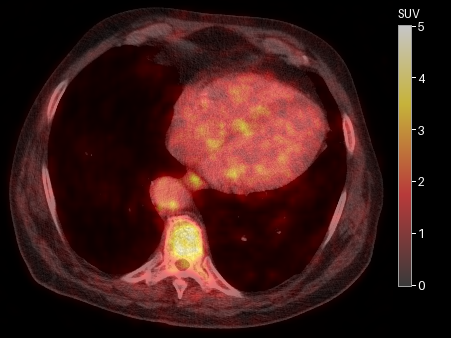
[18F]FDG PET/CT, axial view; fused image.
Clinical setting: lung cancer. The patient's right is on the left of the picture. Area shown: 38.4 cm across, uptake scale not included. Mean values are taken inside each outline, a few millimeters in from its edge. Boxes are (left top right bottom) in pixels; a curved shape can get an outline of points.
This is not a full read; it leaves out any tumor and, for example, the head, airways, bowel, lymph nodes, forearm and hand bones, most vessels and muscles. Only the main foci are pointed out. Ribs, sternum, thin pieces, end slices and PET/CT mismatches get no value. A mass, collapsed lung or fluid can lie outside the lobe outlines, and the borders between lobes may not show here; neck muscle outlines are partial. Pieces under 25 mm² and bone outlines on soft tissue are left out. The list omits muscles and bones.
The slice passes through the chest.
Anatomy and uptake:
Lower lobe of the left lung: (195 144 345 289); mean SUV 0.5
Lower lobe of the right lung: (49 92 183 272); mean SUV 0.4
Middle lobe of the right lung: (63 47 180 105); mean SUV 0.3
Upper lobe of the left lung: outline 312,73 322,79 336,104 342,143 327,146 332,131 329,112
Heart muscle: outline 298,95 313,99 325,113 326,137 319,154 306,171 280,188 268,191 240,188 237,179 273,178 294,166 317,137 318,115 310,106 289,106 272,115 259,128 232,138 225,146 221,145 224,130 250,110; mean SUV 1.8
Left atrium: (201 150 236 182); mean SUV 1.9
Right atrium: (169 87 219 160); mean SUV 1.7
Left ventricle: (224 106 317 178); mean SUV 1.8
Right ventricle: (201 72 300 134); mean SUV 1.7
Aorta: (155 178 191 208); mean SUV 2.1
IVC: (167 139 180 160) and (183 156 196 162)